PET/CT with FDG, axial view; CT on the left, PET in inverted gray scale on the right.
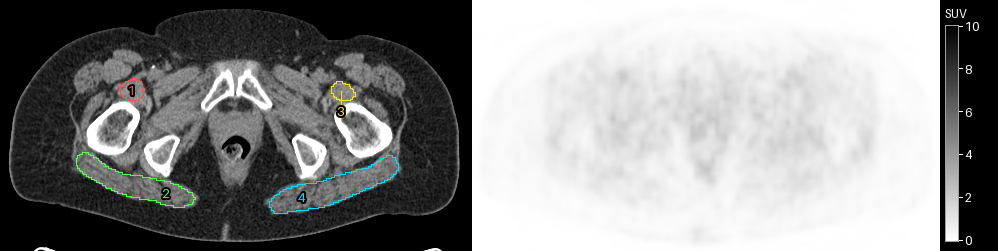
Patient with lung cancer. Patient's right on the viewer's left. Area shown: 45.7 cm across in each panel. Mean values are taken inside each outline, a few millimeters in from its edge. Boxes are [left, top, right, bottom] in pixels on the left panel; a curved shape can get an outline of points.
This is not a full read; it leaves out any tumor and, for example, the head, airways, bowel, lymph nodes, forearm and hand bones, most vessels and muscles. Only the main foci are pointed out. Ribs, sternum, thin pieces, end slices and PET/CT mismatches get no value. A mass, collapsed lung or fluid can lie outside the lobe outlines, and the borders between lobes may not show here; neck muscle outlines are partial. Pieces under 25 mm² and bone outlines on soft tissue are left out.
Pelvic level.
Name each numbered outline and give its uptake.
1: right iliopsoas, SUVmean 1.0
2: right gluteus maximus, SUVmean 0.7
3: left iliopsoas, SUVmean 1.2
4: left gluteus maximus, SUVmean 0.7
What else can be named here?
Left ischium: [293, 134, 325, 177]; SUVmean 1.4
Left pubic bone: [237, 66, 272, 111]; SUVmean 1.4
Right ischium: [145, 135, 179, 176]; SUVmean 1.1
Right pubic bone: [202, 69, 233, 113]; SUVmean 1.4
Left femur: [334, 103, 391, 157]; SUVmean 0.7
Right femur: [86, 101, 139, 154]; SUVmean 0.8